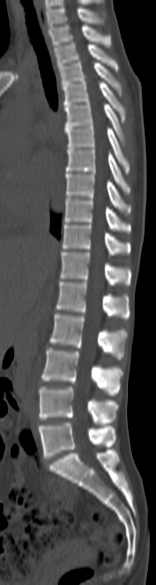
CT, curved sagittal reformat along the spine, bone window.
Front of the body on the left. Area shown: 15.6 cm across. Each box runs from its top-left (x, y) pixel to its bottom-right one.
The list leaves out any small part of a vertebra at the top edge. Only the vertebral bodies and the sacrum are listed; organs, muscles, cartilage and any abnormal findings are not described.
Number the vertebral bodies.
[{"structure": "T1", "location": "(47, 9) to (65, 23)"}, {"structure": "T2", "location": "(51, 27) to (70, 42)"}, {"structure": "T3", "location": "(56, 45) to (76, 62)"}, {"structure": "T4", "location": "(60, 65) to (82, 83)"}, {"structure": "T5", "location": "(65, 84) to (87, 104)"}, {"structure": "T6", "location": "(66, 105) to (91, 125)"}, {"structure": "T7", "location": "(68, 129) to (94, 146)"}, {"structure": "T8", "location": "(68, 150) to (94, 170)"}, {"structure": "T9", "location": "(66, 175) to (94, 194)"}, {"structure": "T10", "location": "(66, 201) to (93, 221)"}, {"structure": "T11", "location": "(63, 225) to (90, 248)"}, {"structure": "T12", "location": "(61, 252) to (90, 278)"}, {"structure": "L1", "location": "(58, 282) to (87, 311)"}, {"structure": "L2", "location": "(53, 315) to (84, 344)"}, {"structure": "L3", "location": "(44, 349) to (77, 380)"}, {"structure": "L4", "location": "(39, 388) to (73, 416)"}, {"structure": "L5", "location": "(41, 423) to (74, 455)"}, {"structure": "sacrum and coccyx", "location": "(50, 450) to (135, 569)"}]